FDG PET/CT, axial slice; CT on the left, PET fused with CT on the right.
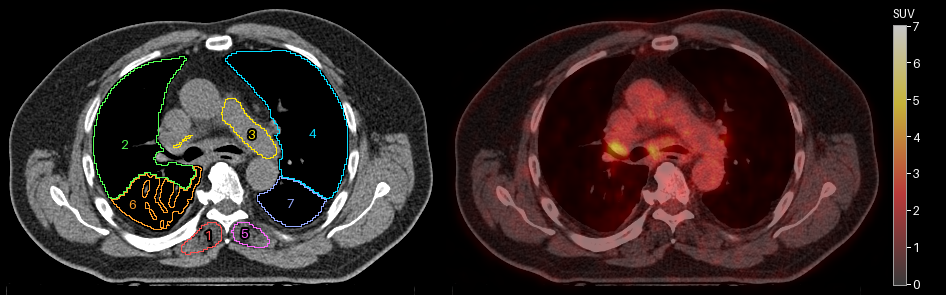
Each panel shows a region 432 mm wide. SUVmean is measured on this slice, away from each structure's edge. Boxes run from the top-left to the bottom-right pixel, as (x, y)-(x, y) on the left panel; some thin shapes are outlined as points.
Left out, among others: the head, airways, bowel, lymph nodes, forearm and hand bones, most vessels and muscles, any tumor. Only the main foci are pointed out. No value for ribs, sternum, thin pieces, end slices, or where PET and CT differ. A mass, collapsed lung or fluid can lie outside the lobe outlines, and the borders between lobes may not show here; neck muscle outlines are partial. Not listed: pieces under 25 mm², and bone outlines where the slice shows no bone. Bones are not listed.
The slice passes through the chest.
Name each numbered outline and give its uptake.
1: right paraspinal muscles, mean SUV 0.6
2: upper lobe of the right lung, mean SUV 0.5
3: pulmonary artery, mean SUV 2.0
4: upper lobe of the left lung, mean SUV 0.5
5: left paraspinal muscles, mean SUV 0.7
6: lower lobe of the right lung, mean SUV 0.6
7: lower lobe of the left lung, mean SUV 0.6
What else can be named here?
Aorta: (181, 79)-(220, 117) and (245, 156)-(278, 191); mean SUV 2.3
Focal uptake in the chest, right of the midline, next to the upper lobe of the right lung, at (163, 142)-(177, 152): SUV up to 4.8 here.